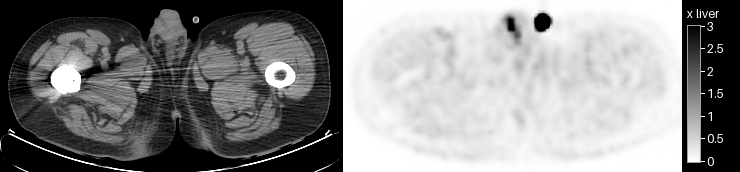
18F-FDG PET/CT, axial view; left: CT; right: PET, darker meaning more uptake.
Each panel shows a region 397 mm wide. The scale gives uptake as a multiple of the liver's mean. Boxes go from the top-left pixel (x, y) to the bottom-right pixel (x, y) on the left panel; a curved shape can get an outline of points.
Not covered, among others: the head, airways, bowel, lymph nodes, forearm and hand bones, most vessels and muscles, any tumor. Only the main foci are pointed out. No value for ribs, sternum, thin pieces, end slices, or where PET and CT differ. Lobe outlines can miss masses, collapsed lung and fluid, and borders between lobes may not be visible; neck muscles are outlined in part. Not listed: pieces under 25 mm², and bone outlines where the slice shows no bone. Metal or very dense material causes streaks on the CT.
Upper thighs.
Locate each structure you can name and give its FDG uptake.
The left gluteus maximus is at (233, 105) to (276, 139), mean uptake 0.3 times the liver's. The right gluteus maximus is at (61, 106) to (118, 142), mean uptake 0.4 times the liver's. Left femur, (265, 61) to (295, 88), mean uptake 0.4 times the liver's. Right femur, (51, 65) to (80, 93), mean uptake 0.3 times the liver's.
A focus of increased uptake lies in the region below the hip bones, left of the midline, at (191, 13) to (207, 31); peak above 3 times the liver's mean, the top of the scale. There is a focus of increased uptake in the region below the hip bones, near the midline (peak above 3 times the liver's mean, the top of the scale), at (164, 17) to (173, 36).